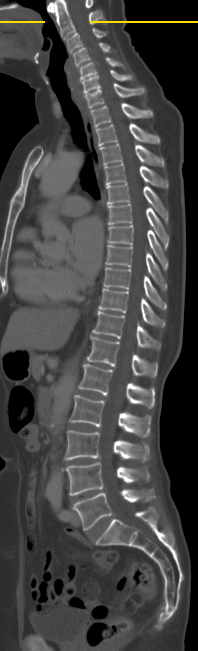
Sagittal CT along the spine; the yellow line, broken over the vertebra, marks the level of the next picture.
The slice is at C2.
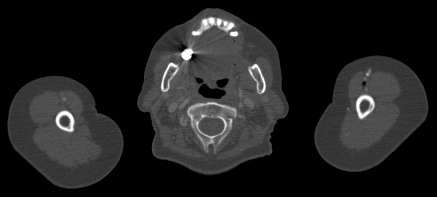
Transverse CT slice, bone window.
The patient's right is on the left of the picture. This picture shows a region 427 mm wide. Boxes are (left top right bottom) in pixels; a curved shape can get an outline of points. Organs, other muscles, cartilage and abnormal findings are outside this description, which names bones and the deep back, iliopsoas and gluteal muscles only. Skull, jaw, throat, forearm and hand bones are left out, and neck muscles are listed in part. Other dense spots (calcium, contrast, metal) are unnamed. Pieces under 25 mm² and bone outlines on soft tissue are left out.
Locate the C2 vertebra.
At (187 102 236 152).
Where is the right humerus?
At (55 110 74 132).
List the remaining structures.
Left humerus: (355 93 374 120)